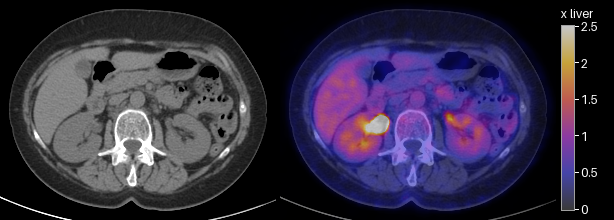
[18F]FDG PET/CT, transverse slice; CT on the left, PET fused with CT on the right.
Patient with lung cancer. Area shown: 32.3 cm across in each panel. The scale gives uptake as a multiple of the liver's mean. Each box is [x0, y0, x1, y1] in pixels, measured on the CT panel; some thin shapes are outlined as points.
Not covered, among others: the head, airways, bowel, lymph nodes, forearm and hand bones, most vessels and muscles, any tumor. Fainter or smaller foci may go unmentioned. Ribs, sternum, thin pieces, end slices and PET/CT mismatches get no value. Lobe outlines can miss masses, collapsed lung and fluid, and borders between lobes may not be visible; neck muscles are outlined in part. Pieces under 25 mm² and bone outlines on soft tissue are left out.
Abdominal level.
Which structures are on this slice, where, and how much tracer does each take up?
The gallbladder is at [74, 59, 91, 77], mean uptake 0.6 times the liver's. Left kidney, [165, 114, 210, 162], mean uptake 1.0 times the liver's. Right kidney [54, 113, 101, 162]: mean uptake 1.3 times the liver's. The liver is at [33, 47, 109, 142] and [111, 51, 165, 69], mean uptake on this slice 1.0 times the whole liver's mean. Pancreas, [105, 72, 158, 92], mean uptake 0.6 times the liver's. The stomach is at [152, 50, 199, 80], mean uptake 0.4 times the liver's. The aorta is at [129, 91, 144, 107]. Inferior vena cava at [109, 93, 123, 104]. Left deep back muscles, [140, 159, 183, 191], mean uptake 0.3 times the liver's. The right deep back muscles are at [80, 160, 125, 190], mean uptake 0.4 times the liver's. Left psoas: [154, 123, 162, 145]. Right psoas at [105, 125, 112, 145]. Vertebrae (parts of two levels) [99, 110, 165, 164] and [120, 155, 126, 161] and [138, 155, 145, 162] and [127, 167, 135, 185]: mean uptake 0.7 times the liver's. Right rib at [34, 131, 44, 147]. The left ribs are at [241, 101, 245, 113] and [220, 147, 229, 157].
Increased uptake in or close to the right kidney lies at [84, 114, 108, 133]; peak over 2.5 x liver, where the scale ends.